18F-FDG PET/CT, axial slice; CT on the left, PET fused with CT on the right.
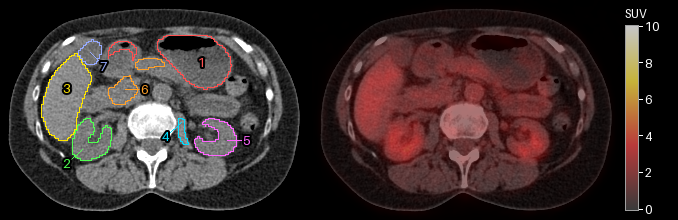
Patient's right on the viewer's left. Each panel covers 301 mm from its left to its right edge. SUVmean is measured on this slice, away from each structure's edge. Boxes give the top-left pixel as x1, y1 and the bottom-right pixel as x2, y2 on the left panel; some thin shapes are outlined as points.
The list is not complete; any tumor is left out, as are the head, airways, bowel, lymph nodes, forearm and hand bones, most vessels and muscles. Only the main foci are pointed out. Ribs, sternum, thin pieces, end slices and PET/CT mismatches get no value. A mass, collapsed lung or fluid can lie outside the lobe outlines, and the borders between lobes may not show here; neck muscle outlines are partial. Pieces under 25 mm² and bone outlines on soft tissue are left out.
Abdomen.
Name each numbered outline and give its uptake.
1: stomach, SUVmean 0.9
2: right kidney, SUVmean 3.2
3: liver, SUVmean 2.6
4: left psoas
5: left kidney, SUVmean 2.7
6: pancreas, SUVmean 2.0
7: gallbladder, SUVmean 1.3
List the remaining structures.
Aorta: x1=152 y1=82 x2=171 y2=101; SUVmean 2.2
Inferior vena cava: x1=126 y1=98 x2=136 y2=104
Left deep back muscles: x1=158 y1=158 x2=221 y2=191; SUVmean 0.8
Right deep back muscles: x1=82 y1=159 x2=145 y2=191; SUVmean 0.9
Right psoas: x1=114 y1=121 x2=125 y2=146
Vertebra: x1=128 y1=105 x2=174 y2=138 and outline 162,150 167,155 157,164 154,172 154,186 149,188 148,165 137,157 137,153 144,152 149,156 154,156; SUVmean 1.7
Right ribs: x1=43 y1=64 x2=48 y2=71 and x1=34 y1=85 x2=39 y2=98 and x1=35 y1=121 x2=42 y2=138
Left ribs: x1=266 y1=90 x2=271 y2=98 and x1=265 y1=119 x2=270 y2=132